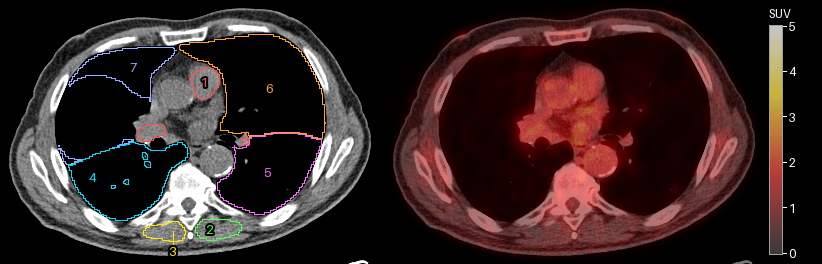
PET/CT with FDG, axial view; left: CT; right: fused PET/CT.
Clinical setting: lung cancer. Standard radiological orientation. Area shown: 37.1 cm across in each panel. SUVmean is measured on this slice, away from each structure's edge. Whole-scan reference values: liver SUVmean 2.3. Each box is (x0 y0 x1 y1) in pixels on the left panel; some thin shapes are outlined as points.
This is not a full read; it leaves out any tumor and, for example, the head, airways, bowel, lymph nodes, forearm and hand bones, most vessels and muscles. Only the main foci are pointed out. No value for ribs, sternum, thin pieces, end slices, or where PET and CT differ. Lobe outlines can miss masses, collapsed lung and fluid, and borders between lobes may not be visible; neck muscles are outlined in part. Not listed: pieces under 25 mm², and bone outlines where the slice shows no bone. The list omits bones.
The slice passes through the chest.
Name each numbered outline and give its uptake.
1: pulmonary artery, mean SUV 1.8, below the liver
2: left paraspinal muscles, mean SUV 0.8
3: right paraspinal muscles, mean SUV 0.8
4: lower lobe of the right lung, mean SUV 0.3, well below the liver
5: lower lobe of the left lung, mean SUV 0.3, well below the liver
6: upper lobe of the left lung, mean SUV 0.4, well below the liver
7: upper lobe of the right lung, mean SUV 0.4, well below the liver
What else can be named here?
Middle lobe of the right lung: (55 76 150 158); mean SUV 0.3, well below the liver
Top of the right ventricular outflow tract or start of the pulmonary artery: (189 64 205 77)
Aorta: (200 144 233 177) and (159 78 191 107); mean SUV 1.8, below the liver